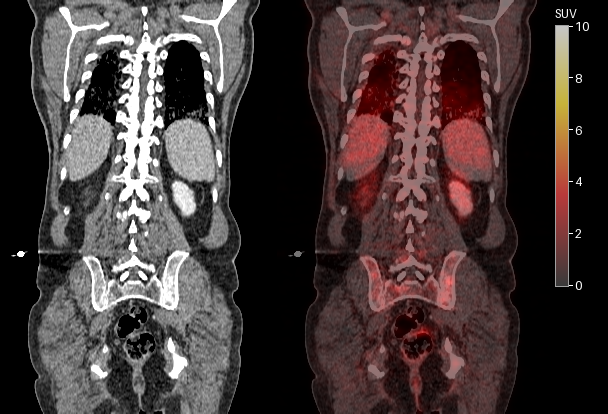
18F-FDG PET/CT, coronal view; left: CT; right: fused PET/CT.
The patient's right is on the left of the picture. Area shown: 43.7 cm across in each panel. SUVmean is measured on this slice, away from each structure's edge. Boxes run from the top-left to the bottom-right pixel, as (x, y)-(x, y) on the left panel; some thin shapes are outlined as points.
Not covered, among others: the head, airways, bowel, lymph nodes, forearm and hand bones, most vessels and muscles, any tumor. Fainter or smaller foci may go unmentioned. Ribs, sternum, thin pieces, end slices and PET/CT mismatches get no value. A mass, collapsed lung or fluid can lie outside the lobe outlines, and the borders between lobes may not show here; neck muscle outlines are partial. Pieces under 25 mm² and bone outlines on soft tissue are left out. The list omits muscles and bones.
The plane lies in the back part of the trunk.
Outlined structures:
Left kidney: (172, 182)-(195, 214); mean SUV 2.7
Liver: (65, 114)-(111, 181); mean SUV 2.4
Lower lobe of the left lung: (164, 41)-(204, 110) and (168, 99)-(171, 104); mean SUV 0.9
Lower lobe of the right lung: (91, 60)-(115, 91) and (104, 109)-(114, 123) and (102, 96)-(105, 100)
Upper lobe of the right lung: (108, 52)-(111, 55)
Spleen: (165, 120)-(213, 181); mean SUV 2.2